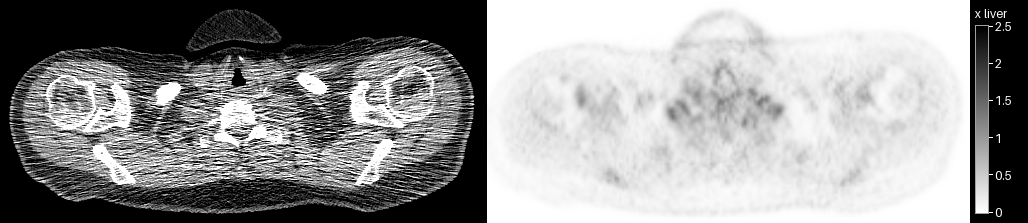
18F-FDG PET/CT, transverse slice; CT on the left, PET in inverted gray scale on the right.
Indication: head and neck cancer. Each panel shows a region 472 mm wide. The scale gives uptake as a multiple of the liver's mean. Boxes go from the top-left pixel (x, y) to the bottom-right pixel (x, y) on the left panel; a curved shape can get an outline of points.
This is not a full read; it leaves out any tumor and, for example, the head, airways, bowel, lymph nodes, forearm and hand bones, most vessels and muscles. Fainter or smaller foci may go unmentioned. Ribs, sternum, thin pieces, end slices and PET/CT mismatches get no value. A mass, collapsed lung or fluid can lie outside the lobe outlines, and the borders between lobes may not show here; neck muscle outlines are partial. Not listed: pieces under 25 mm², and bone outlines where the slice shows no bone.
Level of the lower cervical spine.
On this slice:
Left paraspinal muscles (part): (248, 141) to (281, 172); about 0.3 x liver
Right paraspinal muscles (part): (202, 144) to (233, 172); about 0.3 x liver
Left clavicle: (296, 73) to (326, 95); about 0.3 x liver
Right clavicle: (155, 82) to (180, 106); about 0.3 x liver
Left humerus: (382, 65) to (433, 122); about 0.2 x liver
Right humerus: (46, 75) to (96, 128); about 0.2 x liver
Left scapula: (350, 81) to (404, 127) and (356, 138) to (393, 184); about 0.4 x liver
Right scapula: (81, 83) to (131, 132) and outline (101, 142) (133, 176) (134, 183) (113, 180) (108, 168) (92, 151); about 0.4 x liver
Vertebrae (parts of three levels): (227, 101) to (243, 105) and (209, 105) to (268, 129) and (260, 126) to (281, 141) and (246, 127) to (264, 140) and (216, 132) to (238, 146); about 0.7 x liver